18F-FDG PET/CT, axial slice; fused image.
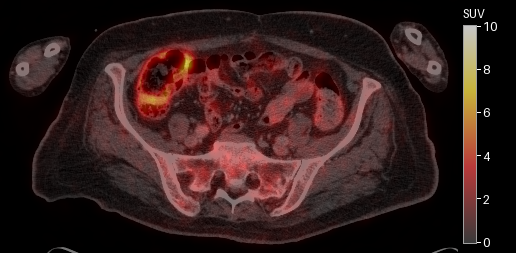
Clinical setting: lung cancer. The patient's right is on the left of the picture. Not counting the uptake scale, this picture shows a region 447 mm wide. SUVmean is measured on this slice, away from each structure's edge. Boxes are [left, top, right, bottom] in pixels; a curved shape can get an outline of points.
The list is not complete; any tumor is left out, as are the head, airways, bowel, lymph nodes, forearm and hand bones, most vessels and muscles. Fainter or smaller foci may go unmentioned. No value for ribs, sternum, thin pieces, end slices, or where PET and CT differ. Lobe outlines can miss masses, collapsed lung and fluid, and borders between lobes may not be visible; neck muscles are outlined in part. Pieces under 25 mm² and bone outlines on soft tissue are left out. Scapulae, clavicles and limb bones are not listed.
Pelvis.
| Structure | Location | Uptake |
|---|---|---|
| left iliac artery | [278, 136, 288, 143] | - |
| right iliac artery | [195, 126, 208, 135] | - |
| left iliac vein | [274, 142, 288, 154] | - |
| right iliac vein | [185, 135, 199, 146] | - |
| left deep back muscles | [237, 202, 262, 220] | SUVmean about 0.8 |
| right deep back muscles | [203, 196, 228, 217] | SUVmean about 0.6 |
| left gluteus maximus | outline 357,178 370,178 374,182 373,189 313,217 295,220 312,199 | SUVmean about 0.3 |
| right gluteus maximus | outline 115,164 128,167 145,179 168,211 155,208 114,183 106,174 106,167 | SUVmean about 0.3 |
| left gluteus medius | outline 378,101 384,102 390,112 387,148 381,160 370,168 357,169 335,178 324,188 311,192 312,182 320,170 365,137 371,126 372,109 | SUVmean about 0.7 |
| right gluteus medius | outline 98,109 107,113 114,125 153,161 159,181 151,180 136,166 116,155 92,148 89,127 92,115 | SUVmean about 0.8 |
| right gluteus minimus | [106, 82, 111, 112] | - |
| left iliopsoas | outline 355,99 353,125 336,145 313,155 300,154 289,145 286,130 294,116 308,119 311,139 331,135 345,123 | SUVmean about 1.2 |
| right iliopsoas | [129, 115, 190, 151] | SUVmean about 1.0 |
| left hip bone | outline 365,78 374,79 381,86 365,101 353,137 322,162 296,208 271,215 272,210 282,206 288,197 300,161 325,155 351,131 | SUVmean about 1.5 |
| right hip bone | outline 112,62 119,62 125,70 122,82 125,117 154,149 173,155 171,165 180,189 199,204 196,214 185,214 172,205 164,192 157,162 118,120 114,108 114,84 104,71 | SUVmean about 1.7 |
| sacrum | [172, 141, 299, 211] | SUVmean about 2.2 |
There is also increased uptake at [139, 85, 171, 110] and [159, 52, 167, 58] (highest among them: peak SUV 6.5 in this picture), outside the named organs. Uptake is also increased at [172, 53, 192, 81] (peak SUV 7.4 in this picture).